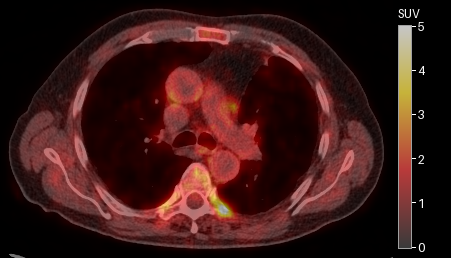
FDG PET/CT, axial slice; fused image.
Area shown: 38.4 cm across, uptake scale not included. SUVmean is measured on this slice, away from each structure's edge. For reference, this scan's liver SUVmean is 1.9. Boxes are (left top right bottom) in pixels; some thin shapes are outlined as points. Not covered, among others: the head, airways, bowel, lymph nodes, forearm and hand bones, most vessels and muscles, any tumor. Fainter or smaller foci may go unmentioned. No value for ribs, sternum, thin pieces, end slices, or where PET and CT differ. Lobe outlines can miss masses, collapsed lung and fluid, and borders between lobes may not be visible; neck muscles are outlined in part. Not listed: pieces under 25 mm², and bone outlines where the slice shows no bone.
Chest.
Anatomy and uptake:
Left lower lobe: (219 160 295 213); SUVmean 0.5, well below the liver
Right lower lobe: (107 156 189 207); SUVmean 0.5, well below the liver
Left upper lobe: (239 57 317 178); SUVmean 0.4, well below the liver
Right upper lobe: (82 43 209 181); SUVmean 0.4, well below the liver
Aorta: (167 67 203 102) and (208 150 240 181); SUVmean 1.4, below the liver
Pulmonary artery: (204 85 256 158); SUVmean 1.4, below the liver
Left deep back muscles: (199 217 227 233); SUVmean 0.9
Right deep back muscles: (161 216 187 230); SUVmean 1.1
Left scapula: outline 349,151 353,153 352,162 338,176 334,184 294,212 302,201 323,191 334,181
Right scapula: outline 47,148 54,150 58,155 70,183 80,193 93,199 110,216 108,218 94,203 80,196 69,186 60,166 45,154 44,151
Sternum: (192 27 230 43)
Vertebrae (parts of two levels): (161 163 220 219) and (191 222 196 232); SUVmean 2.2
Right ribs: (125 33 149 47) and (73 80 87 116) and (76 137 87 169) and outline 97,187 101,188 102,190 106,191 106,192 108,194 109,194 109,195 111,197 112,197 112,198 114,200 116,200 116,201 118,202 119,204 123,205 124,207 129,208 130,210 135,211 136,213 140,214 141,216 147,216 125,215 124,213 119,213 118,212 116,212 116,211 114,210 112,207 108,206 107,202 105,201 105,200 103,198 102,198 102,196 100,195 99,191 97,190 and (155 187 179 213)
Left ribs: (274 47 301 70) and (316 83 327 113) and (319 134 327 158) and (287 179 310 210) and (211 189 215 200)
Focal uptake in the chest, left of the midline, next to the spine and the left lower lobe, at (209 194 232 217): peak above SUV 5, the top of the scale.